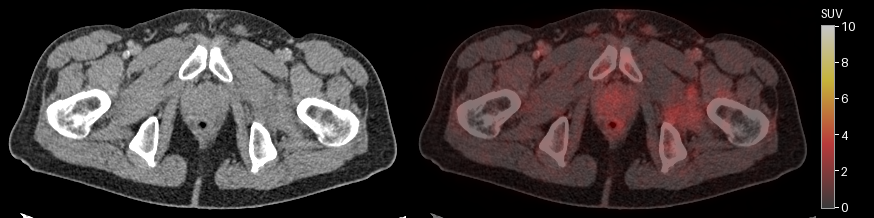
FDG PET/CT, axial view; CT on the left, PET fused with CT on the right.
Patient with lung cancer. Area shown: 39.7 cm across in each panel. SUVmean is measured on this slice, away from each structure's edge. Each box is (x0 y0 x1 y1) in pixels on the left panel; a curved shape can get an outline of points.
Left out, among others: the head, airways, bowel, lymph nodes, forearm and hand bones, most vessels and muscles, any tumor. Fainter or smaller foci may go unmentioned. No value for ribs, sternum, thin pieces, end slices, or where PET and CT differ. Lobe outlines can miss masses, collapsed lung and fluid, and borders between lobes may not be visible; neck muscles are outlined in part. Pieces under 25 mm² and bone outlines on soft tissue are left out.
The slice passes through the pelvis.
Left gluteus maximus (219 150 347 189): SUVmean 0.5. The right gluteus maximus is at (43 134 184 184), SUVmean 0.5. The left iliopsoas is at (293 65 319 92), SUVmean 0.8. The right iliopsoas is at (89 54 122 84), SUVmean 0.9. Left ischium, (250 122 276 172), SUVmean 1.2. The left pubic body is at (210 47 232 83), SUVmean 1.6. The right ischium is at (129 117 158 166), SUVmean 0.9. The right pubic bone is at (179 45 205 79), SUVmean 1.4. Left femur (296 97 358 146): SUVmean 0.5. Right femur, (47 89 111 138), SUVmean 0.5.